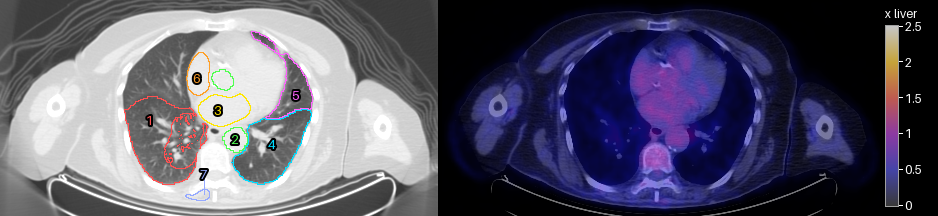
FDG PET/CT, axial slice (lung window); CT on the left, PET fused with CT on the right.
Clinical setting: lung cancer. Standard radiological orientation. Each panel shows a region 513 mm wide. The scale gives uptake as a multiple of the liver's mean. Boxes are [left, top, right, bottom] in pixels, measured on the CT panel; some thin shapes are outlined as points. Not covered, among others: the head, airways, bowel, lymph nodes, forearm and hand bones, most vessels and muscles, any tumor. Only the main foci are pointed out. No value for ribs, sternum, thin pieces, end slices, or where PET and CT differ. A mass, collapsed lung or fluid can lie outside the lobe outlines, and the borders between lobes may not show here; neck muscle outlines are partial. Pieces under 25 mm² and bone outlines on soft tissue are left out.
Thoracic level.
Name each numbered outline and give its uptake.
1: right lower lobe, mean uptake 0.3 times the liver's
2: aorta, mean uptake 0.8 times the liver's
3: left atrium, mean uptake 0.8 times the liver's
4: left lower lobe, mean uptake 0.3 times the liver's
5: left upper lobe, mean uptake 0.2 times the liver's
6: right atrium, mean uptake 0.8 times the liver's
7: right deep back muscles
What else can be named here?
Right middle lobe: [123, 31, 216, 108]; mean uptake 0.2 times the liver's
Myocardium: outline 260,60 277,63 283,73 279,96 273,107 263,113 257,113 254,108 269,98 274,85 272,72 262,69 247,82 242,81 239,76 240,72; mean uptake 0.5 times the liver's
Left ventricle: [236, 70, 273, 107]; mean uptake 0.6 times the liver's
Right ventricle: [220, 41, 262, 71]; mean uptake 0.6 times the liver's
Left deep back muscles: [219, 189, 244, 199]
Left humerus: [374, 115, 390, 138]; mean uptake 0.2 times the liver's
Right humerus: [47, 94, 64, 116]; mean uptake 0.3 times the liver's
Sternum: [203, 21, 228, 30]
Vertebrae (parts of two levels): [201, 145, 228, 173] and [189, 179, 238, 193] and [213, 191, 216, 200]; mean uptake 0.9 times the liver's
Right ribs: [144, 30, 169, 52] and [123, 60, 133, 74] and [117, 79, 125, 95] and [118, 106, 123, 122] and [124, 132, 130, 154] and [144, 176, 172, 191]
Left ribs: [267, 35, 286, 49] and [301, 64, 309, 77] and [312, 89, 318, 99] and [312, 110, 317, 123] and [302, 128, 309, 146] and [266, 170, 290, 189]